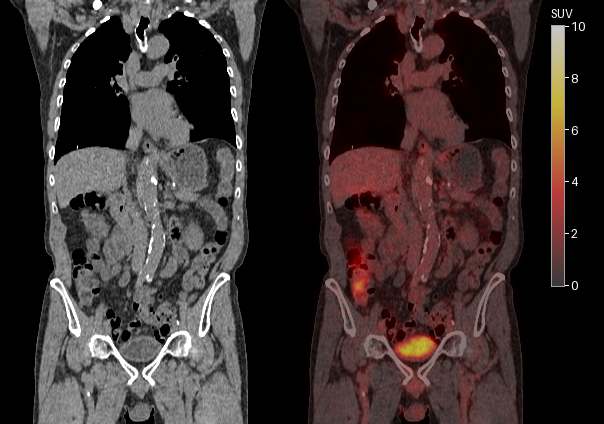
[18F]FDG PET/CT, coronal view; CT on the left, PET fused with CT on the right.
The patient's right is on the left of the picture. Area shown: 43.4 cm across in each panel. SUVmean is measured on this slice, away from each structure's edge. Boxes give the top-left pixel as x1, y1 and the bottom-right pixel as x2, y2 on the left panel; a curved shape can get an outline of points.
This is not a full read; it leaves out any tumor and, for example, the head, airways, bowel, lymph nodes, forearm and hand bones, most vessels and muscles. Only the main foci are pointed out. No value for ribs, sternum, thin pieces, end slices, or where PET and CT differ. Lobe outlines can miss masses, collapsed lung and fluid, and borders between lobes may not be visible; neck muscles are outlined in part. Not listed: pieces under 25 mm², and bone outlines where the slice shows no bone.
The plane lies in the middle of the trunk.
| Structure | Location | Uptake |
|---|---|---|
| left adrenal gland | x1=163 y1=186 x2=172 y2=198 | - |
| urinary bladder | x1=119 y1=336 x2=160 y2=359 | peak SUV 7.7 in this picture |
| left kidney | x1=186 y1=223 x2=202 y2=247 | - |
| liver | x1=54 y1=146 x2=125 y2=207 | SUVmean about 1.8 |
| left lower lobe | x1=189 y1=79 x2=235 y2=145 | SUVmean about 0.3 |
| right lower lobe | x1=54 y1=101 x2=128 y2=162 | SUVmean about 0.3 |
| right middle lobe | x1=63 y1=73 x2=127 y2=110 | SUVmean about 0.3 |
| left upper lobe | x1=159 y1=13 x2=228 y2=117 | SUVmean about 0.3 |
| right upper lobe | x1=67 y1=17 x2=129 y2=76 | SUVmean about 0.3 |
| pancreas | x1=175 y1=188 x2=197 y2=200 | SUVmean about 1.4 |
| stomach | x1=159 y1=144 x2=207 y2=190 | SUVmean about 0.9 |
| left thyroid lobe | x1=151 y1=9 x2=153 y2=18 | - |
| right thyroid lobe | x1=130 y1=6 x2=138 y2=25 | - |
| myocardium | x1=166 y1=116 x2=192 y2=145 | SUVmean about 0.7 |
| left atrium | x1=132 y1=90 x2=174 y2=136 | SUVmean about 1.3 |
| right atrium | x1=129 y1=126 x2=139 y2=136 | - |
| left ventricle | x1=167 y1=120 x2=183 y2=136 | SUVmean about 1.3 |
| aorta | x1=139 y1=158 x2=164 y2=271 and x1=146 y1=36 x2=167 y2=59 | SUVmean about 1.5 |
| left common iliac artery | x1=146 y1=270 x2=153 y2=282 | - |
| left iliac artery | x1=173 y1=319 x2=178 y2=324 | - |
| right common iliac artery | x1=135 y1=270 x2=147 y2=288 | SUVmean about 1.4 |
| right external iliac artery | x1=103 y1=321 x2=108 y2=325 | - |
| left external iliac or femoral vein | x1=171 y1=323 x2=176 y2=331 | - |
| right external iliac or femoral vein | x1=103 y1=326 x2=109 y2=333 | - |
| inferior vena cava | outline 124,169 125,187 130,193 131,202 141,216 146,231 143,260 137,269 133,269 131,265 135,235 133,220 124,198 124,184 122,181 and x1=122 y1=129 x2=141 y2=160 | SUVmean about 1.4 |
| pulmonary artery | x1=135 y1=66 x2=166 y2=85 | SUVmean about 1.5 |
| left gluteus medius | x1=220 y1=291 x2=231 y2=333 | SUVmean about 0.6 |
| right gluteus medius | x1=48 y1=310 x2=54 y2=333 | - |
| left gluteus minimus | x1=211 y1=295 x2=222 y2=339 | SUVmean about 0.6 |
| right gluteus minimus | x1=56 y1=293 x2=66 y2=335 | SUVmean about 0.6 |
| left iliopsoas | x1=179 y1=287 x2=209 y2=335 and x1=197 y1=353 x2=211 y2=370 | SUVmean about 0.7 |
| right iliopsoas | x1=74 y1=304 x2=101 y2=340 and x1=67 y1=355 x2=81 y2=370 | SUVmean about 0.7 |
| left hip bone | outline 177,330 185,330 188,334 188,350 186,354 180,355 173,355 169,352 163,354 158,360 158,365 150,373 150,378 153,381 152,385 142,376 142,370 161,352 168,338 | SUVmean about 0.7 |
| left ilium | outline 220,272 227,274 228,279 214,291 208,311 209,324 207,331 203,335 199,335 203,304 208,297 215,278 | SUVmean about 0.7 |
| right hip bone | outline 95,334 109,336 118,354 130,366 135,368 137,374 130,384 128,384 130,378 128,371 124,369 115,355 99,357 92,354 89,343 | SUVmean about 0.7 |
| right ilium | outline 53,278 58,278 66,291 80,328 78,335 75,335 69,329 63,296 51,286 | SUVmean about 0.7 |
| left clavicle | x1=186 y1=0 x2=191 y2=1 | - |
| right clavicle | x1=93 y1=0 x2=100 y2=8 | - |
| left femur | x1=190 y1=347 x2=196 y2=354 | - |
| right ribs | x1=100 y1=17 x2=109 y2=22 and x1=85 y1=28 x2=94 y2=37 and x1=72 y1=43 x2=78 y2=52 and x1=65 y1=60 x2=69 y2=68 and x1=59 y1=79 x2=64 y2=87 and x1=57 y1=96 x2=62 y2=106 and x1=54 y1=118 x2=59 y2=130 and x1=49 y1=146 x2=53 y2=158 and x1=49 y1=174 x2=53 y2=185 and x1=52 y1=203 x2=56 y2=211 | - |
| left ribs | x1=184 y1=11 x2=192 y2=16 and x1=199 y1=21 x2=209 y2=27 and x1=214 y1=36 x2=221 y2=42 and x1=222 y1=49 x2=228 y2=57 and x1=227 y1=68 x2=232 y2=76 and x1=230 y1=86 x2=235 y2=97 and x1=231 y1=109 x2=236 y2=121 and x1=236 y1=135 x2=240 y2=147 and x1=236 y1=159 x2=240 y2=170 and x1=236 y1=188 x2=239 y2=198 | - |
There is also increased uptake at x1=79 y1=280 x2=88 y2=290 (peak SUV 5.6 in this picture), outside the named organs.